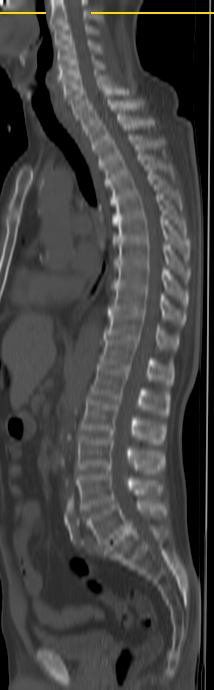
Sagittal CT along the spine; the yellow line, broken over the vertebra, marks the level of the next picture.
The line crosses the C2 vertebral body.
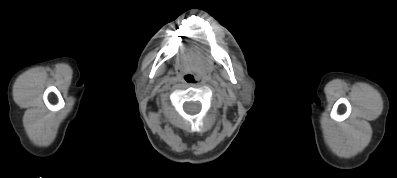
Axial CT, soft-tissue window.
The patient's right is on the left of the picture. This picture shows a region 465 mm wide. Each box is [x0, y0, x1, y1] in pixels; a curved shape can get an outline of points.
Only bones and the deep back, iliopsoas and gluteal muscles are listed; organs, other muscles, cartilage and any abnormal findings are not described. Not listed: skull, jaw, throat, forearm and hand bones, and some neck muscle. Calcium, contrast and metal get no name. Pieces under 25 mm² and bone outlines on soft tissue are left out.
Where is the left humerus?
At [331, 98, 350, 121].
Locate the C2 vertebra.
At [171, 88, 211, 129].
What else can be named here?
Right humerus: [43, 86, 63, 111]